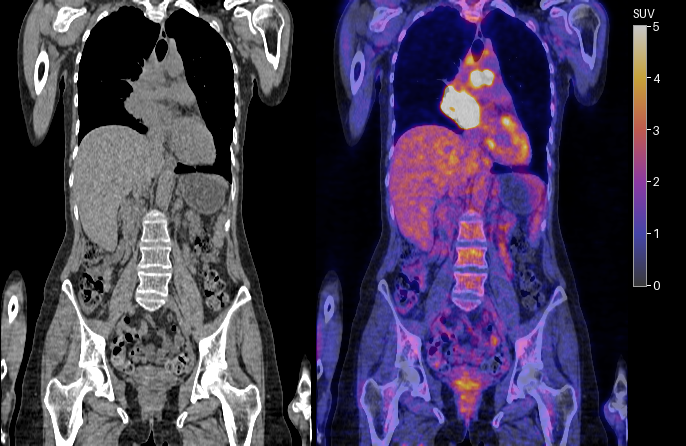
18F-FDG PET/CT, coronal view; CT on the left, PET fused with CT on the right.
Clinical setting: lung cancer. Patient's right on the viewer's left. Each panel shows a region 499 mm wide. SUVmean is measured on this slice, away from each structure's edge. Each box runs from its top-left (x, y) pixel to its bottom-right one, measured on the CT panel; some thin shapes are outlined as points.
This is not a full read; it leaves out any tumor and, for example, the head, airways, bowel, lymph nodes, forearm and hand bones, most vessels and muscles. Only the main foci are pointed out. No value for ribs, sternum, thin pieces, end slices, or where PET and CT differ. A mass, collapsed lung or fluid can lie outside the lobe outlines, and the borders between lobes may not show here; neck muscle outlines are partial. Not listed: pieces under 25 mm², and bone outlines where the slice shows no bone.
The plane lies in the middle of the trunk.
Anatomy and uptake:
Liver: (74, 126) to (163, 250); SUVmean 2.5
Left lower lobe: outline (226, 148) (229, 152) (229, 175) (231, 176) (231, 181) (215, 171) (175, 171) (178, 163) (194, 169) (197, 167) (213, 167) (218, 158) (219, 150) (225, 150); SUVmean 0.5
Right lower lobe: (79, 103) to (145, 141); SUVmean 0.6
Right middle lobe: (87, 94) to (128, 111)
Left upper lobe: (165, 9) to (234, 151); SUVmean 0.4
Right upper lobe: (77, 7) to (158, 104); SUVmean 0.5
Pancreas: (188, 214) to (199, 235) and (130, 208) to (134, 216); SUVmean 1.8
Spleen: (213, 214) to (224, 246) and (221, 180) to (225, 185); SUVmean 1.8
Stomach: (178, 172) to (224, 213); SUVmean 1.1
Myocardium: outline (186, 116) (199, 118) (210, 129) (217, 146) (217, 158) (213, 164) (209, 166) (194, 166) (193, 164) (186, 164) (176, 155) (172, 147) (172, 139) (182, 155) (192, 161) (208, 161) (212, 156) (212, 146) (207, 133) (201, 126) (185, 119); SUVmean 2.8
Left atrium: (150, 105) to (170, 121) and (171, 122) to (178, 136); above SUV 5, the top of the scale
Right atrium: (152, 120) to (166, 138); SUVmean 2.9
Left ventricle: (174, 118) to (211, 160); SUVmean 2.6
Aorta: (155, 165) to (173, 207) and (165, 56) to (182, 76); SUVmean 2.1
Left iliac vein: (179, 317) to (190, 336) and (165, 294) to (177, 310); SUVmean 1.7
Right iliac vein: (127, 302) to (131, 308)
Inferior vena cava: (132, 161) to (150, 218) and (147, 127) to (164, 158); SUVmean 2.2
Pulmonary artery: (152, 82) to (195, 106); SUVmean 1.8
Left gluteus medius: (235, 304) to (260, 379); SUVmean 0.7
Right gluteus medius: (43, 294) to (71, 381); SUVmean 0.7
Left gluteus minimus: (225, 324) to (243, 381); SUVmean 0.9
Right gluteus minimus: outline (73, 319) (76, 319) (79, 324) (79, 336) (81, 337) (78, 361) (75, 368) (68, 374) (62, 378) (55, 378) (62, 370) (68, 357); SUVmean 0.9
Left iliopsoas: outline (175, 245) (182, 265) (189, 274) (199, 296) (201, 321) (207, 324) (210, 320) (215, 319) (219, 313) (225, 311) (225, 316) (217, 329) (204, 338) (196, 338) (194, 336) (190, 324) (183, 316) (176, 299) (174, 288) (175, 268) (172, 259) (172, 249); SUVmean 1.0
Right iliopsoas: outline (134, 251) (137, 257) (135, 262) (135, 284) (128, 306) (105, 336) (94, 333) (83, 319) (105, 320) (108, 318) (110, 296) (115, 289) (122, 270) (126, 267); SUVmean 1.0
Left ilium and acetabulum: outline (241, 287) (246, 287) (250, 299) (239, 306) (229, 317) (224, 339) (224, 361) (226, 366) (224, 370) (210, 372) (201, 380) (201, 385) (207, 392) (207, 396) (197, 398) (192, 402) (190, 397) (200, 361) (200, 341) (218, 329) (228, 314); SUVmean 1.4
Left inferior pubic (ischiopubic) ramus and ischium: (176, 412) to (185, 426)
Right ilium and acetabulum: outline (65, 279) (70, 283) (82, 321) (94, 334) (102, 337) (104, 341) (103, 357) (109, 381) (111, 382) (111, 400) (107, 396) (96, 393) (101, 385) (98, 375) (91, 368) (82, 368) (79, 364) (80, 345) (82, 344) (80, 322) (74, 305) (62, 289) (62, 283); SUVmean 1.3
Right inferior pubic (ischiopubic) ramus and ischium: (117, 409) to (126, 423)
Sacrum: (138, 300) to (164, 310); SUVmean 1.8
Left clavicle: (224, 0) to (254, 8); SUVmean 1.3
Left femur: (200, 369) to (260, 445); SUVmean 0.9
Right femur: (44, 365) to (103, 445); SUVmean 0.9
Left humerus: (252, 2) to (283, 68); SUVmean 0.6
Right humerus: (34, 51) to (47, 95); SUVmean 1.0
Left scapula: outline (236, 6) (242, 6) (249, 11) (255, 33) (250, 31) (249, 21) (246, 16) (241, 16) (240, 18) (235, 16) (234, 11) and (260, 0) to (271, 3); SUVmean 1.5
Right scapula: (53, 6) to (84, 31); SUVmean 1.2
Vertebrae (parts of five levels): (149, 17) to (160, 21) and (148, 210) to (158, 215) and (141, 219) to (168, 241) and (139, 247) to (170, 267) and (136, 272) to (170, 295); SUVmean 2.6
Right ribs: (96, 13) to (106, 21) and (82, 32) to (89, 40) and (76, 54) to (81, 63) and (74, 73) to (76, 81) and (74, 96) to (76, 106) and (76, 120) to (79, 136) and (73, 146) to (76, 158) and (69, 174) to (72, 186) and (74, 206) to (76, 218)
Left ribs: (175, 0) to (198, 16) and (210, 22) to (218, 31) and (226, 43) to (231, 51) and (232, 66) to (236, 72) and (233, 84) to (237, 95) and (235, 105) to (236, 117) and (232, 127) to (235, 143) and (230, 148) to (234, 166) and (232, 180) to (234, 200) and (226, 221) to (228, 229)
An area of increased uptake lies in the chest, right of the midline, next to the right lower lobe and the right middle lobe, covering (124, 84) to (156, 126); peak above SUV 5, the top of the scale. A focus of increased uptake lies in the chest, left of the midline, next to the pulmonary artery and the aorta, at (152, 69) to (177, 87); peak above SUV 5, the top of the scale. There is a focus of increased uptake in the chest, near the midline (peak SUV 4.5 in this picture), at (149, 56) to (157, 65).
Further areas of uptake in the abdomen or pelvis: (148, 384) to (151, 387); peak SUV 4.0 in this picture.